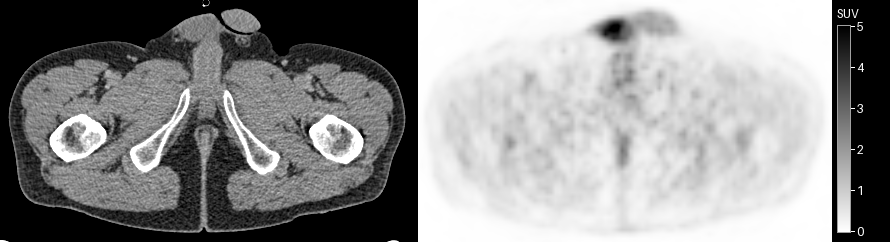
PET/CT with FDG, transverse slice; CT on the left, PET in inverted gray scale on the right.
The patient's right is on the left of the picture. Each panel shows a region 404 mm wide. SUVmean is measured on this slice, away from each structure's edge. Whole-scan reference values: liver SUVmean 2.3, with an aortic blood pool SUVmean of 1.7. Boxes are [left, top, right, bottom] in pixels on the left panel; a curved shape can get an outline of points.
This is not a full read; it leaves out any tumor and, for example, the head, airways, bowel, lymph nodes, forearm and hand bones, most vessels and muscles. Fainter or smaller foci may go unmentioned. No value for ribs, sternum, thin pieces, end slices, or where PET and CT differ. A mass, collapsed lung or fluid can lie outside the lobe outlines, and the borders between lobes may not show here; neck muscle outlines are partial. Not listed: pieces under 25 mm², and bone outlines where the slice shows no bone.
The slice passes through the pelvis.
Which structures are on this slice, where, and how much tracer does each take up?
On this slice:
Left gluteus maximus: [230, 170, 361, 208]; SUVmean 0.6
Right gluteus maximus: [48, 167, 177, 208]; SUVmean 0.7
Left iliopsoas: [315, 101, 326, 112]
Left inferior pubic (ischiopubic) ramus and ischium: outline 224,90 231,95 241,123 267,149 277,153 277,165 271,171 261,174 248,163 244,147 225,111; SUVmean 0.7
Right inferior pubic (ischiopubic) ramus and ischium: outline 185,89 189,90 186,109 164,141 157,165 141,171 132,160 130,150 154,135 173,117; SUVmean 0.7
Left femur: [309, 115, 363, 163]; SUVmean 0.8
Right femur: [49, 114, 106, 161]; SUVmean 0.8
Further areas of uptake in the abdomen or pelvis: [186, 22, 203, 37]; peak above SUV 5, the top of the scale.